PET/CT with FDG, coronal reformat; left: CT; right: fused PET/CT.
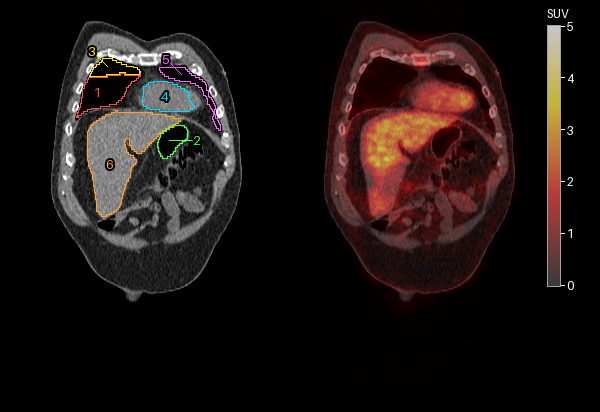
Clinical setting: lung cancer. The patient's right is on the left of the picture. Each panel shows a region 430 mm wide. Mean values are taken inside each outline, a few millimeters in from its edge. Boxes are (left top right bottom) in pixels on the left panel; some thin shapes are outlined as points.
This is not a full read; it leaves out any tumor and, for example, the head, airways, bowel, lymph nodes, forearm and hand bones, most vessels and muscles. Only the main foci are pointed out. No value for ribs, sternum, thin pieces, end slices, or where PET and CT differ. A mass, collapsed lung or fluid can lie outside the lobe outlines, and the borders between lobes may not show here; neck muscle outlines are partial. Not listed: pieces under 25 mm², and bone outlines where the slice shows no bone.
The plane lies in the front part of the trunk.
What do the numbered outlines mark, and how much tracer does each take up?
1: right middle lobe, SUVmean 0.4
2: stomach, SUVmean 0.6
3: right upper lobe, SUVmean 0.4
4: right ventricle, SUVmean 1.8
5: left upper lobe, SUVmean 0.3
6: liver, SUVmean 2.2
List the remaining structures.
Myocardium: (188 92 198 106)
Sternum: (138 52 157 65)
Right ribs: (99 49 112 57) and (87 64 92 72) and (77 82 81 93) and (73 103 77 111) and (66 124 70 134) and (66 152 70 164)
Left ribs: (192 69 200 76) and (209 86 215 96) and (216 105 222 117)